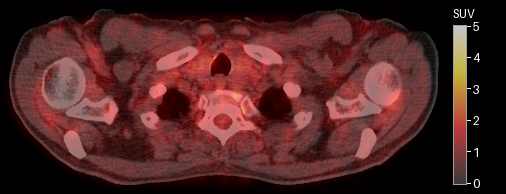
PET/CT with FDG, axial view; fused image.
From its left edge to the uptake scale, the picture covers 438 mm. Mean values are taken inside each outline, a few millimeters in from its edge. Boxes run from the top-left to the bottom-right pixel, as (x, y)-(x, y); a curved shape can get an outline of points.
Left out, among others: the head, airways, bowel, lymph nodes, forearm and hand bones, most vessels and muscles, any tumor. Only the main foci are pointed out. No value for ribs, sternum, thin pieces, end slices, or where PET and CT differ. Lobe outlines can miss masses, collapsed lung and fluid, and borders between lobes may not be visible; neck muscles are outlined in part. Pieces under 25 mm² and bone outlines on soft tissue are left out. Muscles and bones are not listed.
The slice passes through the thoracic inlet.
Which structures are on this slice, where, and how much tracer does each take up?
Left upper lobe: (261, 91)-(288, 116). The right upper lobe is at (159, 91)-(186, 118). Left thyroid lobe (232, 57)-(247, 81): SUVmean about 1.9. Right thyroid lobe (196, 58)-(211, 82): SUVmean about 1.7.